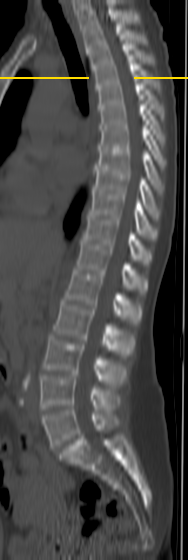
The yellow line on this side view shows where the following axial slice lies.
The line runs through the body of T4.
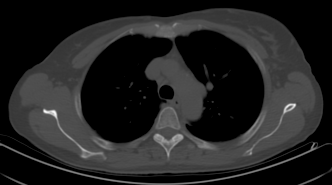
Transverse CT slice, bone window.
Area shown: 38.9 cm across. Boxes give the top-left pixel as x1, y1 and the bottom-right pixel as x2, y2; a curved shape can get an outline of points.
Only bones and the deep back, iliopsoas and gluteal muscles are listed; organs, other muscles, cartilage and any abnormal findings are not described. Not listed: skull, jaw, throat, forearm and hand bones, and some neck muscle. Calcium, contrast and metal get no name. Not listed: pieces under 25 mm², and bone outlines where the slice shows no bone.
Labeled structures:
- T4 vertebra: x1=156 y1=107 x2=179 y2=129 and outline 181,136 183,138 172,147 168,156 165,149 153,139 153,137 157,137 173,140
- Part of T5: x1=171 y1=134 x2=181 y2=139 and x1=154 y1=134 x2=163 y2=138
- Left 3rd rib: x1=250 y1=51 x2=264 y2=72
- Left 4th rib: outline 262,112 265,112 265,114 258,128 246,141 240,143 242,136 253,126
- Left 5th rib: x1=182 y1=129 x2=212 y2=148
- Right 2nd rib: x1=110 y1=29 x2=132 y2=42
- Right 3rd rib: x1=75 y1=96 x2=81 y2=118
- Right 4th rib: x1=94 y1=137 x2=112 y2=149
- Sternum: x1=155 y1=23 x2=176 y2=37
- Left scapula: outline 289,103 294,103 295,106 283,115 278,127 271,134 259,140 254,145 250,154 245,154 245,152 259,139 276,128 284,107
- Right scapula: outline 43,109 55,110 61,128 82,147 90,151 102,151 105,156 98,154 88,157 81,156 80,149 61,131 54,117 44,113
- Left deep back muscles: x1=172 y1=144 x2=198 y2=160
- Right deep back muscles: x1=138 y1=143 x2=164 y2=160